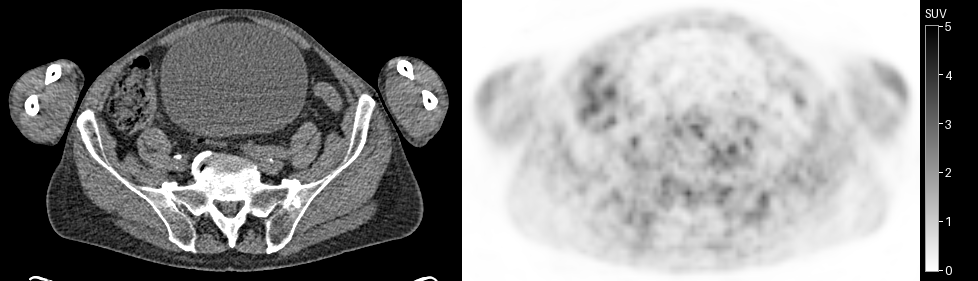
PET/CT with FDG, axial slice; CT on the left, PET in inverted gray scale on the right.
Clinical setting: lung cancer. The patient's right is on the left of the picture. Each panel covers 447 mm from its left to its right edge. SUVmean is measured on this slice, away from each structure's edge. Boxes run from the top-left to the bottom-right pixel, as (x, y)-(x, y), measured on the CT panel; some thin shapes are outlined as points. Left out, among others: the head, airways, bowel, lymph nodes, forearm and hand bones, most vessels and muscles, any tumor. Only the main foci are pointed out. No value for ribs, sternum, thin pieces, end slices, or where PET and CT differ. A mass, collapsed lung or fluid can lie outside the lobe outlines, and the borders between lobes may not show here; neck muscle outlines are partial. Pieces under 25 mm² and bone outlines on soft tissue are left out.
The slice passes through the pelvis.
Urinary bladder, (160, 21)-(308, 138), peak SUV 3.0 in this picture. The left iliac artery is at (259, 146)-(289, 159). The right iliac artery is at (174, 155)-(181, 159). Left iliac vein, (245, 147)-(284, 174), SUVmean about 1.8. Right iliac vein: (171, 158)-(186, 169). Left deep back muscles (239, 226)-(262, 252): SUVmean about 1.1. The right deep back muscles are at (197, 226)-(224, 252), SUVmean about 0.7. Left gluteus maximus outline (364, 209) (372, 209) (372, 214) (355, 228) (304, 248) (291, 248) (294, 238) (300, 233) (318, 229): SUVmean about 0.7. The right gluteus maximus is at outline (116, 220) (159, 233) (166, 238) (169, 245) (160, 248) (133, 236) (119, 228) (114, 223), SUVmean about 0.9. The left gluteus medius is at outline (377, 126) (383, 127) (389, 136) (389, 157) (370, 194) (336, 216) (316, 225) (303, 225) (317, 198) (364, 157), SUVmean about 1.1. The right gluteus medius is at outline (76, 149) (84, 150) (120, 189) (149, 206) (158, 215) (161, 226) (140, 225) (94, 202) (80, 183), SUVmean about 0.9. The left iliopsoas is at (290, 106)-(355, 180), SUVmean about 0.9. The right iliopsoas is at (100, 127)-(170, 185), SUVmean about 1.1. Left ilium outline (362, 93) (373, 100) (363, 148) (349, 165) (313, 196) (290, 239) (276, 251) (268, 252) (268, 220) (290, 199) (296, 181) (300, 184) (318, 181) (335, 169) (347, 154): SUVmean about 1.5. Right ilium outline (86, 109) (92, 110) (95, 116) (102, 149) (113, 168) (137, 186) (162, 187) (178, 211) (192, 224) (195, 251) (187, 251) (174, 243) (153, 206) (94, 159) (77, 126) (77, 118): SUVmean about 1.4. The sacrum is at (162, 166)-(296, 243), SUVmean about 1.7.